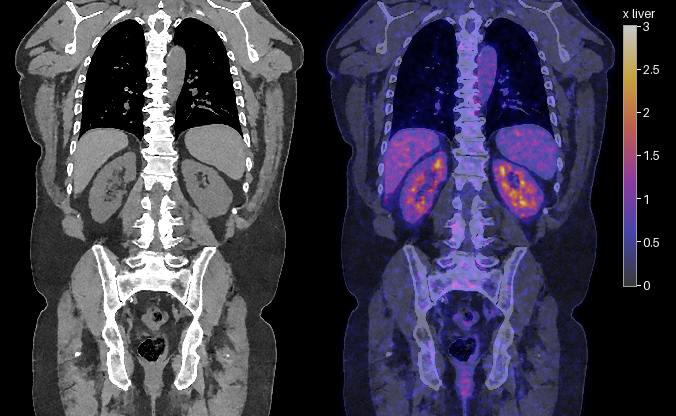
PET/CT with FDG, coronal reformat; left: CT; right: fused PET/CT.
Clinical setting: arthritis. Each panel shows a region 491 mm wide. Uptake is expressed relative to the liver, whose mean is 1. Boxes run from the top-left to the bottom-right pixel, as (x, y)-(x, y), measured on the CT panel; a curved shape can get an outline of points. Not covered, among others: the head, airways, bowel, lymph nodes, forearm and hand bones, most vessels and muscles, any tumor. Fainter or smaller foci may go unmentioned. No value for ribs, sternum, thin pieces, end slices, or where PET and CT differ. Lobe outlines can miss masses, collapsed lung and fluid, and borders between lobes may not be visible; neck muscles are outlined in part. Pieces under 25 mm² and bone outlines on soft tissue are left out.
The plane lies in the back part of the trunk.
Outlined structures:
Left kidney: (181, 159)-(232, 216); mean uptake 1.5 times the liver's
Right kidney: (88, 151)-(135, 221); mean uptake 1.2 times the liver's
Liver: (73, 127)-(127, 193); here 1.0 times the whole liver's mean
Left lower lobe: (175, 56)-(241, 136); mean uptake 0.3 times the liver's
Right lower lobe: (80, 67)-(145, 138); mean uptake 0.3 times the liver's
Left upper lobe: (175, 17)-(234, 96); mean uptake 0.2 times the liver's
Right upper lobe: (84, 19)-(144, 94); mean uptake 0.2 times the liver's
Spleen: (185, 125)-(244, 178); mean uptake 0.8 times the liver's
Aorta: (166, 45)-(185, 101); mean uptake 0.8 times the liver's
Left deep back muscles: (164, 0)-(181, 14); mean uptake 0.3 times the liver's
Right deep back muscles: (139, 0)-(156, 14); mean uptake 0.5 times the liver's
Left gluteus maximus: (209, 297)-(246, 415); mean uptake 0.2 times the liver's
Right gluteus maximus: (61, 364)-(94, 415) and (58, 294)-(76, 348); mean uptake 0.2 times the liver's
Left gluteus medius: (204, 255)-(232, 325); mean uptake 0.2 times the liver's
Right gluteus medius: (70, 250)-(100, 320); mean uptake 0.2 times the liver's
Left psoas: (175, 187)-(183, 201)
Right psoas: (122, 177)-(141, 224); mean uptake 0.2 times the liver's
Right iliacus: (106, 250)-(114, 260)
Left ilium and ischium: outline (204, 247) (215, 247) (215, 250) (208, 260) (201, 280) (201, 310) (197, 321) (202, 330) (202, 338) (196, 349) (196, 354) (199, 357) (196, 364) (196, 376) (185, 388) (176, 389) (174, 381) (182, 363) (182, 344) (193, 319) (192, 312) (185, 306) (190, 281) (192, 280) (192, 266) (199, 258); mean uptake 0.4 times the liver's
Right ilium and ischium: outline (93, 245) (102, 246) (106, 258) (114, 266) (116, 295) (121, 304) (114, 311) (114, 321) (122, 342) (124, 370) (130, 380) (130, 385) (125, 390) (115, 385) (108, 374) (106, 363) (108, 349) (101, 336) (106, 320) (103, 310) (103, 282) (99, 276) (96, 259) (91, 249); mean uptake 0.5 times the liver's
Sacrum: (117, 270)-(191, 303); mean uptake 0.6 times the liver's
Right femur: (75, 352)-(78, 355)
Left scapula: outline (243, 1) (249, 1) (249, 4) (240, 9) (239, 16) (246, 27) (249, 45) (256, 50) (258, 56) (256, 60) (251, 60) (248, 55) (245, 27) (234, 12) (229, 9) (236, 9) and (209, 0)-(227, 8); mean uptake 0.5 times the liver's
Right scapula: outline (65, 1) (71, 1) (76, 11) (82, 16) (95, 12) (84, 16) (76, 25) (73, 53) (65, 51) (65, 44) (73, 39) (75, 24) (75, 16); mean uptake 0.3 times the liver's
Vertebrae (parts of 17 levels): (158, 1)-(161, 6) and (148, 10)-(169, 18) and (148, 17)-(170, 36) and (146, 36)-(165, 51) and (146, 51)-(164, 64) and (146, 66)-(164, 78) and (146, 79)-(165, 91) and (143, 92)-(167, 108) and (143, 109)-(167, 121) and (170, 117)-(173, 119) and (143, 120)-(174, 138) and (142, 139)-(175, 154) and (143, 155)-(177, 175) and (143, 176)-(175, 190) and (161, 195)-(174, 216) and (141, 197)-(149, 209) and (159, 211)-(181, 236) and (134, 214)-(152, 235) and (134, 229)-(152, 246) and (161, 229)-(182, 246) and (148, 251)-(156, 254) and (126, 255)-(186, 273); mean uptake 0.7 times the liver's
Right ribs: (110, 10)-(130, 23) and (135, 16)-(142, 23) and (144, 31)-(148, 38) and (92, 37)-(98, 46) and (84, 57)-(89, 65) and (78, 74)-(84, 81) and (75, 89)-(81, 96) and (74, 104)-(81, 114) and (73, 121)-(79, 134) and (70, 142)-(74, 154) and (67, 164)-(71, 175) and (67, 184)-(70, 194)
Left ribs: (195, 10)-(203, 15) and (175, 17)-(180, 24) and (218, 31)-(225, 40) and (168, 35)-(171, 39) and (227, 51)-(233, 60) and (230, 66)-(236, 74) and (233, 81)-(241, 88) and (236, 96)-(243, 106) and (239, 112)-(245, 125) and (244, 135)-(249, 146) and (246, 157)-(250, 170) and (244, 184)-(247, 191) and (232, 209)-(236, 213)
Increased uptake in or close to the left kidney lies at (189, 166)-(193, 175), (198, 190)-(204, 196) and (208, 196)-(216, 205); brightest of these: peak over 3 x liver, where the scale ends. On PET there is increased uptake at (110, 201)-(112, 203) and (123, 160)-(128, 168), in or next to the right kidney (brightest of these: peak uptake 2.7 times the liver's mean).